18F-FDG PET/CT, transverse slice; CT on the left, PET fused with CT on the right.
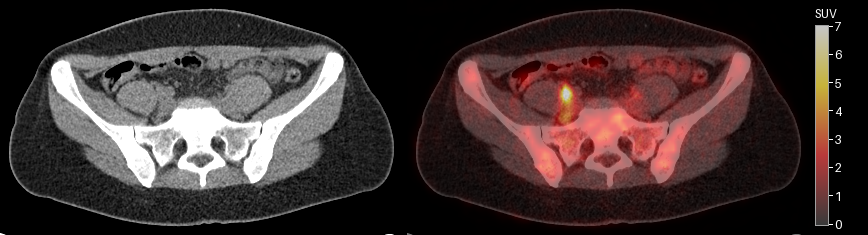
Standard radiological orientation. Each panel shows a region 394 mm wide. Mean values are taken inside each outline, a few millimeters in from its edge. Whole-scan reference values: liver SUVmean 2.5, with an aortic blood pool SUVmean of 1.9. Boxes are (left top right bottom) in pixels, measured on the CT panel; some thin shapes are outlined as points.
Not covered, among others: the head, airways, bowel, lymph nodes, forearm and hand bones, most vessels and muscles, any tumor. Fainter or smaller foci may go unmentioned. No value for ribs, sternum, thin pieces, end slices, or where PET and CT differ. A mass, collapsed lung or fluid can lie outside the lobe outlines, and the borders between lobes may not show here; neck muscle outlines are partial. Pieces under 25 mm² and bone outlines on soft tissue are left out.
Pelvic level.
[{"structure": "right iliac artery", "location": "(158 87 173 97)", "uptake": "overlapped by the focus"}, {"structure": "left iliac vein", "location": "(214 96 240 115)", "uptake": "mean SUV 1.9, below the liver"}, {"structure": "right iliac vein", "location": "(157 96 171 114)"}, {"structure": "left paraspinal muscles", "location": "(209 169 240 186)", "uptake": "mean SUV 0.8"}, {"structure": "right paraspinal muscles", "location": "(160 167 197 188)", "uptake": "mean SUV 0.8"}, {"structure": "left gluteus maximus", "location": "(271 142 319 177)", "uptake": "mean SUV 0.5"}, {"structure": "right gluteus maximus", "location": "(81 149 130 180)", "uptake": "mean SUV 0.6"}, {"structure": "left gluteus medius", "location": "(277 78 342 152)", "uptake": "mean SUV 0.8"}, {"structure": "right gluteus medius", "location": "outline 51,93 70,102 108,136 117,145 122,158 111,157 66,134 52,117", "uptake": "mean SUV 0.7"}, {"structure": "left psoas muscle", "location": "(229 76 268 109)", "uptake": "mean SUV 1.0"}, {"structure": "left iliacus muscle", "location": "outline 317,69 316,83 304,98 284,111 261,117 260,112 266,105 304,84", "uptake": "mean SUV 1.0"}, {"structure": "right iliopsoas muscle", "location": "(78 81 156 123)", "uptake": "mean SUV 0.9"}, {"structure": "left iliac bone", "location": "outline 329,52 339,53 342,58 336,80 282,127 265,172 259,180 249,180 244,172 244,161 251,155 264,122 285,115 308,97", "uptake": "mean SUV 2.1"}, {"structure": "right iliac bone", "location": "outline 61,59 70,62 77,91 100,118 109,124 133,127 134,141 153,162 154,177 150,186 144,186 138,180 112,136 58,91 52,78 52,67", "uptake": "mean SUV 2.1"}, {"structure": "sacrum", "location": "(135 107 260 185)", "uptake": "mean SUV 2.4"}]
Focal uptake at the edge of the right iliac artery, at (154 85 164 104): peak above the display maximum of SUV 7.